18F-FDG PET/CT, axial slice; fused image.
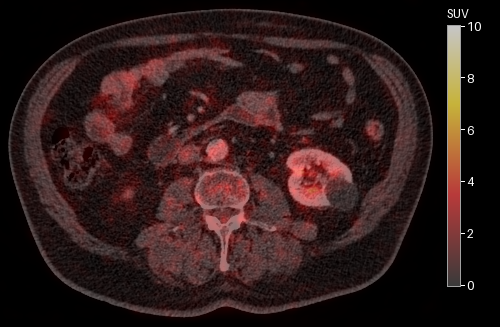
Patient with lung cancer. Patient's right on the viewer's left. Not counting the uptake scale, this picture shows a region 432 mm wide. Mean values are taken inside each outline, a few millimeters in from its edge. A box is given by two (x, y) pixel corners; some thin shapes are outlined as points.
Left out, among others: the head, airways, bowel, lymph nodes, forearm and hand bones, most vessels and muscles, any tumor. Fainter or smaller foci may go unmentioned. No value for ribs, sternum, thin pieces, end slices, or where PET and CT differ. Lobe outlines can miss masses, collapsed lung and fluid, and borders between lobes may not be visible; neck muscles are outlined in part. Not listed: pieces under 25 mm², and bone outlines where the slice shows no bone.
Abdomen.
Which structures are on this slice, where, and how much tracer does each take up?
[{"structure": "left kidney", "location": "(287, 149)-(351, 206)", "uptake": "mean SUV 2.2"}, {"structure": "right kidney", "location": "(122, 189)-(132, 197)"}, {"structure": "aorta", "location": "(206, 138)-(228, 160)", "uptake": "mean SUV 2.8"}, {"structure": "IVC", "location": "(178, 144)-(200, 163)", "uptake": "mean SUV 2.1"}, {"structure": "left paraspinal muscles", "location": "(232, 231)-(299, 280)", "uptake": "mean SUV 0.9"}, {"structure": "right paraspinal muscles", "location": "(150, 232)-(217, 282)", "uptake": "mean SUV 1.0"}, {"structure": "left psoas muscle", "location": "(252, 177)-(288, 217)", "uptake": "mean SUV 1.0"}, {"structure": "right psoas muscle", "location": "(159, 180)-(191, 220)", "uptake": "mean SUV 1.3"}, {"structure": "vertebra", "location": "(194, 169)-(249, 208) and outline (236, 215) (242, 215) (244, 219) (239, 222) (238, 228) (230, 232) (226, 249) (227, 268) (222, 270) (222, 245) (219, 235) (208, 228) (207, 217) (213, 217) (224, 225) and (253, 222)-(275, 230)", "uptake": "mean SUV 1.9"}]